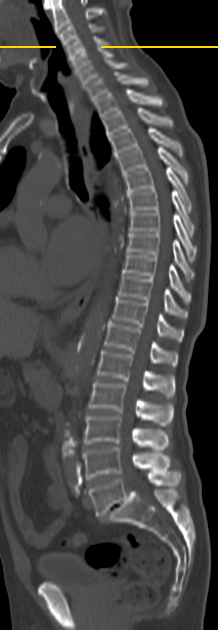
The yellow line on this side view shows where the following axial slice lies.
Level: C4.
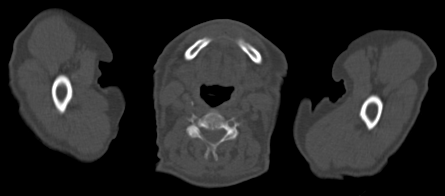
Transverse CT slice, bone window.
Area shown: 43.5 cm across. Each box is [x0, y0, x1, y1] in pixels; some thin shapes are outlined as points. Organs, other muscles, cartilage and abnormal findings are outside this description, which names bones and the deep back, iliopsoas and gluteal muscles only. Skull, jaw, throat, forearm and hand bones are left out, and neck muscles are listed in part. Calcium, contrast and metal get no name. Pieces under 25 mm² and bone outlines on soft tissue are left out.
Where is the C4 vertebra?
Outline 208,113 218,113 226,120 234,117 234,121 239,124 234,138 223,139 214,148 218,157 216,159 211,152 206,158 206,150 218,144 226,130 224,127 208,129 199,126 197,120 and [186, 114, 201, 138].
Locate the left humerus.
At [360, 94, 382, 129].
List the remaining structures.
Right humerus: [52, 74, 72, 113]